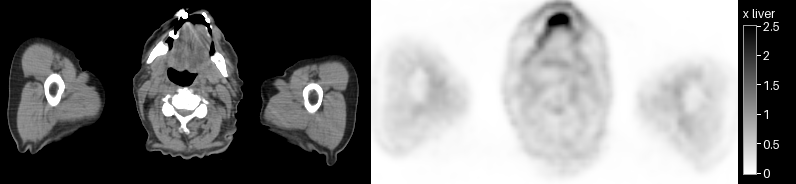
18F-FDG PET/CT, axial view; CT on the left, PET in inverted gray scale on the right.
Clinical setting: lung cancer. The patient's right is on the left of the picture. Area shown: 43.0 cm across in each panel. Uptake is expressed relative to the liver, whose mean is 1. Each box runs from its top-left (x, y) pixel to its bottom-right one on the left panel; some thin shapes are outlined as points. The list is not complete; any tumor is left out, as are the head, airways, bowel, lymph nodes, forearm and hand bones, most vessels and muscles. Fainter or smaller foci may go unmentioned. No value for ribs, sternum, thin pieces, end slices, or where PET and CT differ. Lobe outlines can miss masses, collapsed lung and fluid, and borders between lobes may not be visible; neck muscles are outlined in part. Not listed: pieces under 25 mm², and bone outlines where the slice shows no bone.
Level of the middle cervical spine.
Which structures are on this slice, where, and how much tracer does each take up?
[{"structure": "left humerus", "location": "(303, 82) to (322, 111)", "uptake": "mean uptake 0.5 times the liver's"}, {"structure": "right humerus", "location": "(44, 73) to (63, 104)", "uptake": "mean uptake 0.4 times the liver's"}, {"structure": "cervical vertebrae (parts of two levels)", "location": "(173, 90) to (207, 108) and (163, 95) to (170, 103) and outline (196, 103) (198, 106) (202, 104) (205, 106) (205, 114) (202, 117) (195, 115) (185, 123) (185, 127) (188, 130) (187, 133) (180, 131) (181, 122) (176, 114) (183, 118) (190, 116) (197, 107) (190, 108) and (163, 104) to (171, 115) and (166, 108) to (173, 115)", "uptake": "mean uptake 0.5 times the liver's"}]
Focal uptake at the level of the middle of the neck, over 4 cm in front of the spine, near the midline, at (168, 12) to (200, 45): peak above 2.5 times the liver's mean, the top of the scale.